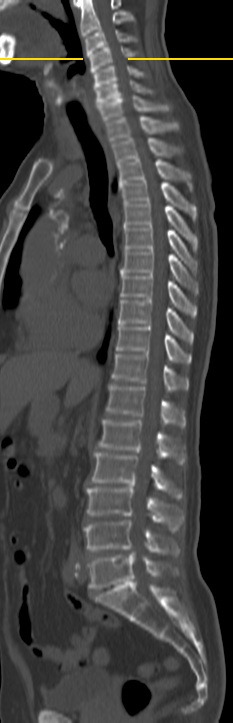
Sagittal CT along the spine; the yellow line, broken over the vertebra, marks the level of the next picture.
Level: C4.
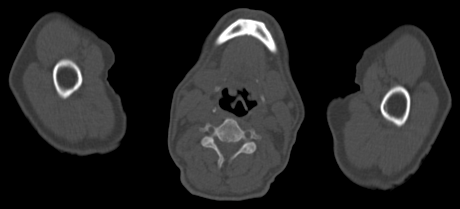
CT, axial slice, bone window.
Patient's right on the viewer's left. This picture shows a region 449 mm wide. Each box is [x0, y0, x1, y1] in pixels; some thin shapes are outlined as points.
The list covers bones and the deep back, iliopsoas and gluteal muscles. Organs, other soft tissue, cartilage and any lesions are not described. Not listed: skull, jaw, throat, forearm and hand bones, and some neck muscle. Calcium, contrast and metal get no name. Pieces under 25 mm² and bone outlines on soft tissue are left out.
C4 vertebra: [199, 118, 245, 141] and [201, 136, 223, 166] and [229, 142, 255, 161] and [249, 129, 260, 138]. Left humerus at [380, 84, 409, 127]. Right humerus at [53, 58, 81, 98].